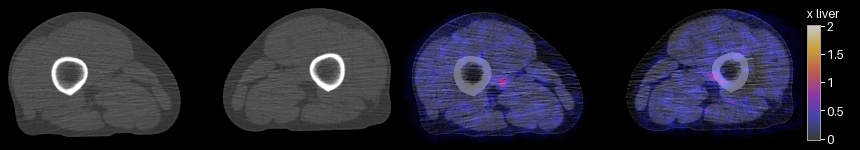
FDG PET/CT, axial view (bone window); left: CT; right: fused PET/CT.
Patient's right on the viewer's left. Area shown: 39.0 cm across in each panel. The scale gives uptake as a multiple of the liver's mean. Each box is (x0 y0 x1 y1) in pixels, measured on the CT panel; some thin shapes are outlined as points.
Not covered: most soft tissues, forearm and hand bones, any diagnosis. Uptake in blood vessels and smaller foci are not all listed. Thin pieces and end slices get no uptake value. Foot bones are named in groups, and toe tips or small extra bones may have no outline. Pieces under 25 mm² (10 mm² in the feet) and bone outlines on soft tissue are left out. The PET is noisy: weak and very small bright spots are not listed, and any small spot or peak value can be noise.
The slice passes through the thighs.
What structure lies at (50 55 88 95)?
Right femur, mean uptake 0.1 times the liver's.
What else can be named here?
Left femur: (309 52 345 92); mean uptake 0.2 times the liver's